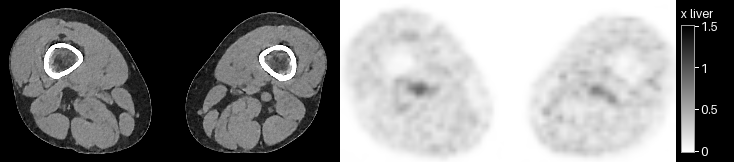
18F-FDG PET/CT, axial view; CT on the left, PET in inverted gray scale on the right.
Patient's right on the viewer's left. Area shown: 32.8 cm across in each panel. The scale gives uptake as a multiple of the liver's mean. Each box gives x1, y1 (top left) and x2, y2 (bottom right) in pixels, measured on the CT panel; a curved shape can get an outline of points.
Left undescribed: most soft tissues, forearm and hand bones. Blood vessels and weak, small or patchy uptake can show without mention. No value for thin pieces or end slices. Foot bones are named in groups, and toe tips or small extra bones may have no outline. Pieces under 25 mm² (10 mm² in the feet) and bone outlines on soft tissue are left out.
Thigh level.
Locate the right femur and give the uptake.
At x1=44 y1=43 x2=83 y2=79; mean uptake 0.1 times the liver's.
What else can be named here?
Left femur: x1=259 y1=45 x2=296 y2=80; mean uptake 0.1 times the liver's